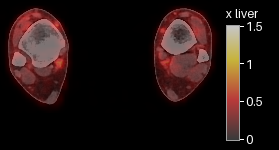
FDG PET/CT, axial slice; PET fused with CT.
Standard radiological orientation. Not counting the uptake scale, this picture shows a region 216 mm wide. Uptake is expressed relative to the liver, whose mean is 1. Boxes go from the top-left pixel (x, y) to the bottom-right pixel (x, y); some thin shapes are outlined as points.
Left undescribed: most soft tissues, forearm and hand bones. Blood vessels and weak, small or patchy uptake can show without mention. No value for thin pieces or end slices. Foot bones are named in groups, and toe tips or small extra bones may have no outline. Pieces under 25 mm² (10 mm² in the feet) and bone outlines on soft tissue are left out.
The slice passes through the lower legs.
Left fibula: (197, 49) to (209, 62). Right fibula: (11, 52) to (26, 66). Left tibia (162, 18) to (196, 56): mean uptake 0.1 times the liver's. Right tibia (19, 20) to (64, 66): mean uptake 0.1 times the liver's.